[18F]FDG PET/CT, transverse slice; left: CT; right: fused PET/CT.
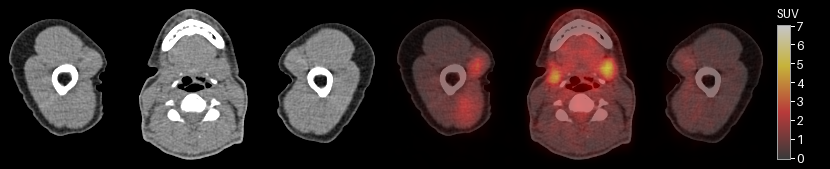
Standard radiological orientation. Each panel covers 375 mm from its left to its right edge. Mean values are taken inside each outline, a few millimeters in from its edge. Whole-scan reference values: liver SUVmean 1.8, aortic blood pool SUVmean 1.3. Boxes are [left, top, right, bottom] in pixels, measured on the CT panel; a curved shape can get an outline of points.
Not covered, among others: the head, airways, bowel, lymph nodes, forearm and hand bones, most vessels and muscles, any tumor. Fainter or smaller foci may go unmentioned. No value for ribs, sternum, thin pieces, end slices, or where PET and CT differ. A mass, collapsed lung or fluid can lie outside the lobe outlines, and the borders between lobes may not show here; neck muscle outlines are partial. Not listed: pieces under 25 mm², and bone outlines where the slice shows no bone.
Level of the middle cervical spine.
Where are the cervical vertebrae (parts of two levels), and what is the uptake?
At [181, 94, 205, 110] and [212, 99, 218, 105] and [166, 100, 172, 104] and [204, 110, 218, 119] and [169, 110, 178, 116] and [169, 116, 178, 119]; mean SUV 1.8.
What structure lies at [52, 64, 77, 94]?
Right humerus, mean SUV 0.7.
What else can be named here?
Left humerus: [308, 67, 332, 96]; mean SUV 0.5
A focus of increased uptake lies at the level of the middle of the neck, left of the midline, in front of the spine, at [207, 58, 226, 79]; SUV up to 5.0 here. Focal uptake at the level of the middle of the neck, right of the midline, in front of the spine, at [160, 64, 174, 84]: SUV up to 4.2 here. Focal uptake in the right arm or shoulder, at [85, 62, 91, 70]: SUV up to 2.9 here.